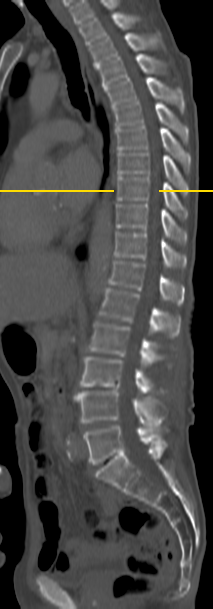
Sagittal CT along the spine; the yellow line, broken over the vertebra, marks the level of the next picture.
The line runs through the body of T9.
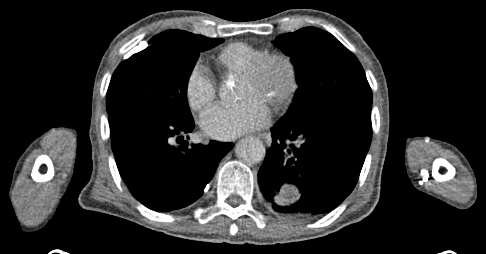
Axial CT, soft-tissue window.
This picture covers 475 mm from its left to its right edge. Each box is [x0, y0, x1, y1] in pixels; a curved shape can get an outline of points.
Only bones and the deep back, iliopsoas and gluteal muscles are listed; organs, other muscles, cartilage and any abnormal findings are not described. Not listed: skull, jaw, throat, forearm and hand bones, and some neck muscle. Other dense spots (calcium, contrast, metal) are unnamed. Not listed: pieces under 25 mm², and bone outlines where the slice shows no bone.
Labeled structures:
- Part of T8: [230, 223, 237, 233]
- T9 vertebra: [198, 161, 266, 226]
- Left 5th rib: [327, 29, 354, 51]
- Left 6th rib: [366, 70, 375, 89]
- Left 7th rib: [372, 107, 378, 133]
- Left 8th rib: [359, 155, 369, 186]
- Left 9th rib: [307, 207, 343, 226]
- Right 5th rib: [121, 35, 141, 53]
- Right 6th rib: [101, 74, 109, 96]
- Right 7th rib: [101, 117, 108, 139]
- Right 8th rib: [110, 158, 121, 189]
- Right 9th rib: [139, 206, 174, 220]
- Sternum: [218, 24, 272, 35]
- Left humerus: [432, 158, 454, 181]
- Right humerus: [32, 155, 53, 182]
- Left deep back muscles: [239, 218, 288, 236]
- Right deep back muscles: [190, 217, 229, 234]